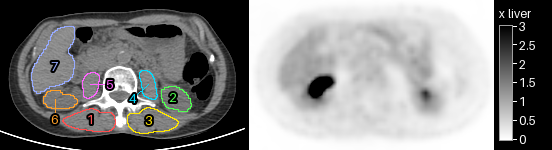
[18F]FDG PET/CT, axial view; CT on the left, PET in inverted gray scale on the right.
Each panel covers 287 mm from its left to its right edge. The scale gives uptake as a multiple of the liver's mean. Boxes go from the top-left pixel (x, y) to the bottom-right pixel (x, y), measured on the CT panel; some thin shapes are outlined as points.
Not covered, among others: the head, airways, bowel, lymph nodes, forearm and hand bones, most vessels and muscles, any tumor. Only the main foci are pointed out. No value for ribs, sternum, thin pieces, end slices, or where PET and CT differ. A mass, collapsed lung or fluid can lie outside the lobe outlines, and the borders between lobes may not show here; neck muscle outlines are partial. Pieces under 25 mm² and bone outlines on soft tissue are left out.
Abdomen.
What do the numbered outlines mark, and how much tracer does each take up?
1: right deep back muscles, mean uptake 0.4 times the liver's
2: left kidney, mean uptake 1.4 times the liver's
3: left deep back muscles, mean uptake 0.3 times the liver's
4: left psoas, mean uptake 0.3 times the liver's
5: right psoas, mean uptake 0.4 times the liver's
6: right kidney
7: liver, here 1.0 times the whole liver's mean
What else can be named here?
Pancreas: (89, 50) to (99, 57)
Aorta: (116, 52) to (129, 63)
Inferior vena cava: (104, 59) to (113, 66)
Vertebra: outline (115, 67) (129, 68) (136, 79) (137, 96) (154, 104) (141, 104) (137, 110) (125, 105) (121, 110) (122, 118) (118, 122) (118, 110) (114, 105) (104, 108) (96, 103) (84, 105) (102, 95) (105, 74); mean uptake 0.7 times the liver's
Increased uptake in or close to the left kidney lies at (173, 91) to (179, 97); peak uptake 2.5 times the liver's mean. Increased uptake in or close to the right kidney lies at (58, 76) to (84, 98); peak above 3 times the liver's mean, the top of the scale.